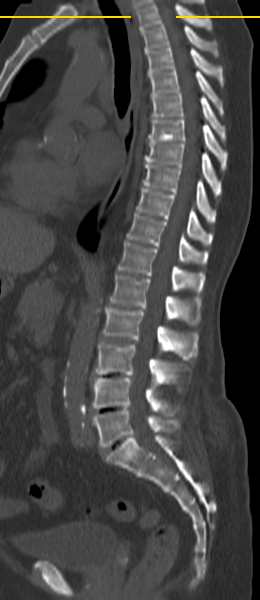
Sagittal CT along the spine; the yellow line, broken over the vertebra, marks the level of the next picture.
The line crosses the T2 vertebral body.
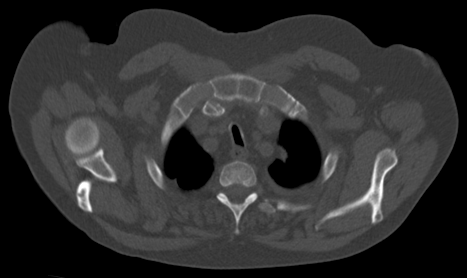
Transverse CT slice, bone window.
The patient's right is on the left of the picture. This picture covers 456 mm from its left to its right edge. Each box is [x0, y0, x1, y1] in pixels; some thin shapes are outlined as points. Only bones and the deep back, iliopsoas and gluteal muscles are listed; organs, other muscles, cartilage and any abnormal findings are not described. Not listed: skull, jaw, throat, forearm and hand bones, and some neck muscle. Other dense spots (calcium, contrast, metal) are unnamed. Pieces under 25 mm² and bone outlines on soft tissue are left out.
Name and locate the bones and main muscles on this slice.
The T2 vertebra is at [220, 160, 256, 186] and outline 217,194 227,197 227,200 232,204 242,204 246,197 256,196 256,198 245,207 237,223 236,216 231,208 222,203 217,198. Part of T3 at [259, 204, 275, 213] and [248, 193, 256, 196]. The left 1st rib is at [279, 87, 307, 119]. Left 2nd rib at [323, 151, 336, 181]. The left 3rd rib is at [276, 200, 307, 209]. The right 1st rib is at outline 189,87 191,89 185,96 184,106 188,110 191,108 190,113 171,131 163,144 162,133 172,104. Right 2nd rib: [146, 159, 162, 187]. Sternum at [209, 73, 266, 103]. Left clavicle at [259, 104, 267, 115]. The right clavicle is at [202, 100, 224, 116]. Right humerus: [64, 117, 100, 158]. The left scapula is at outline 384,148 392,149 397,161 383,180 381,219 372,222 370,212 362,208 321,223 321,219 339,208 341,203 346,204 364,192 375,155. Right scapula: [75, 147, 117, 211]. The left deep back muscles are at [243, 208, 278, 233]. Right deep back muscles at [194, 204, 231, 230].